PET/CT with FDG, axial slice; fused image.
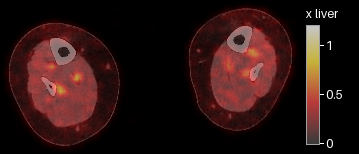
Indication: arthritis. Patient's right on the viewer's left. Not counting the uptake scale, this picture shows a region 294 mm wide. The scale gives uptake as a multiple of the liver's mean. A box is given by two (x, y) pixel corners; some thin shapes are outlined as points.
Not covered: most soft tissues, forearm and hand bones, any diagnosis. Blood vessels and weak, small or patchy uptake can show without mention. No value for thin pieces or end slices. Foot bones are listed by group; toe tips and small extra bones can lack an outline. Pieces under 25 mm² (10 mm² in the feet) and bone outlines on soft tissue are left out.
Lower legs.
Left fibula: (250, 63)-(261, 81). Right fibula: (41, 77)-(56, 94). The left tibia is at (227, 25)-(252, 53), about 0.1 x liver. The right tibia is at (49, 37)-(76, 65), about 0.1 x liver.